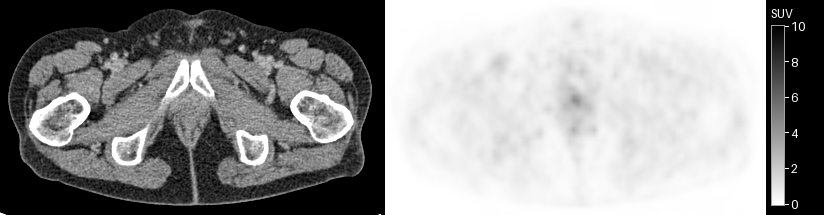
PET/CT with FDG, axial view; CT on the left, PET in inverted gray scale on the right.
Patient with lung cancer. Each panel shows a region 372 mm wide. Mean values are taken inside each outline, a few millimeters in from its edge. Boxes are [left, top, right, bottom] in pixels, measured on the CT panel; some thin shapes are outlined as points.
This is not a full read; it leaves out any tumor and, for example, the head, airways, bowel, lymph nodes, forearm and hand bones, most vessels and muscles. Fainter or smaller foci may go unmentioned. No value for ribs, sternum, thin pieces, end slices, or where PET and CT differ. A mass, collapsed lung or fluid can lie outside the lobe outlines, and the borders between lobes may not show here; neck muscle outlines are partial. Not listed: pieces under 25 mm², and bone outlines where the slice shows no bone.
Pelvis.
[{"structure": "left gluteus maximus", "location": "[220, 146, 341, 185]", "uptake": "SUVmean 0.7"}, {"structure": "right gluteus maximus", "location": "[46, 149, 168, 187]", "uptake": "SUVmean 0.6"}, {"structure": "left iliopsoas", "location": "[278, 68, 307, 90]", "uptake": "SUVmean 1.1"}, {"structure": "right iliopsoas", "location": "[71, 69, 102, 93]", "uptake": "SUVmean 1.1"}, {"structure": "left ischium", "location": "[235, 131, 267, 165]", "uptake": "SUVmean 1.0"}, {"structure": "left pubic body", "location": "[191, 58, 214, 102]", "uptake": "SUVmean 1.4"}, {"structure": "right ischium", "location": "[112, 126, 147, 165]", "uptake": "SUVmean 1.0"}, {"structure": "right pubic bone", "location": "[160, 60, 188, 108]", "uptake": "SUVmean 1.6"}, {"structure": "left femur", "location": "[290, 90, 352, 142]", "uptake": "SUVmean 0.5"}, {"structure": "right femur", "location": "[30, 92, 90, 146]", "uptake": "SUVmean 0.6"}]